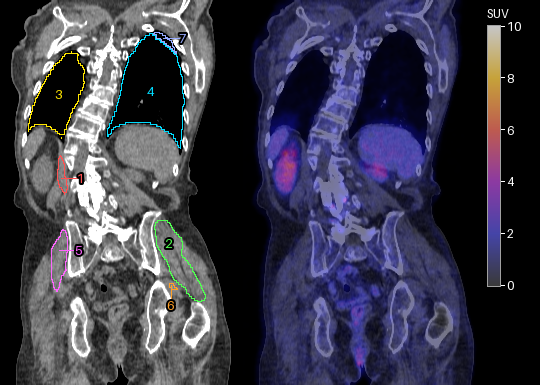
FDG PET/CT, coronal reformat; CT on the left, PET fused with CT on the right.
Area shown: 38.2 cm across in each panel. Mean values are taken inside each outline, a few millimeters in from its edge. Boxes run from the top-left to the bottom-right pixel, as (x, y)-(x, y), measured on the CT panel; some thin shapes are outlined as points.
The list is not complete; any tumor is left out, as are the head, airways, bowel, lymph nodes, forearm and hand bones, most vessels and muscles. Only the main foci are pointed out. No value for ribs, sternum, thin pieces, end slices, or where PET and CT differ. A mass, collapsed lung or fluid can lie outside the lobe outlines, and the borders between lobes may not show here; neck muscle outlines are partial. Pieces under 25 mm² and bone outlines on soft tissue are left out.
The plane lies in the back part of the trunk.
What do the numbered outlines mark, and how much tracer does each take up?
1: right psoas, SUVmean about 0.9
2: left gluteus medius, SUVmean about 0.7
3: right lower lobe, SUVmean about 0.6
4: left lower lobe, SUVmean about 0.5
5: right gluteus medius, SUVmean about 0.8
6: left gluteus minimus
7: left upper lobe
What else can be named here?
Left kidney: (127, 169)-(143, 180)
Right kidney: (32, 155)-(52, 192); SUVmean about 4.0
Liver: (26, 127)-(44, 159); SUVmean about 2.4
Spleen: (114, 125)-(177, 180); SUVmean about 2.2
Left deep back muscles: (111, 188)-(137, 215) and (114, 21)-(131, 45); SUVmean about 0.9
Right deep back muscles: (91, 23)-(108, 48) and (75, 211)-(88, 224); SUVmean about 0.9
Left gluteus maximus: outline (194, 258) (203, 267) (206, 274) (211, 288) (210, 301) (207, 300) (193, 264); SUVmean about 0.7
Right gluteus maximus: (28, 255)-(54, 377); SUVmean about 0.8
Left hip bone: (145, 281)-(170, 352); SUVmean about 1.0
Left ilium: (139, 211)-(160, 275); SUVmean about 1.3
Right hip bone: (70, 297)-(89, 356); SUVmean about 1.2
Right ilium: (65, 222)-(82, 277); SUVmean about 1.4
Sacrum: (117, 230)-(143, 266) and (81, 236)-(100, 271) and (100, 248)-(122, 261); SUVmean about 1.2
Left femur: (182, 302)-(209, 347); SUVmean about 0.4
Left scapula: outline (183, 0) (189, 1) (179, 17) (187, 30) (192, 47) (192, 53) (196, 60) (201, 60) (203, 62) (204, 67) (203, 87) (199, 92) (195, 87) (196, 69) (194, 60) (191, 55) (191, 44) (184, 26) (176, 18) (164, 17) (163, 15) (155, 15) (154, 13) (152, 13) (163, 12) (164, 14) (172, 14) (173, 12) (179, 10) and (143, 12)-(148, 17); SUVmean about 1.0
Right scapula: outline (54, 7) (58, 7) (62, 17) (69, 23) (85, 24) (82, 27) (69, 25) (48, 57) (53, 40) (60, 37) (64, 29) (61, 21) (54, 15)
Vertebrae (parts of 14 levels): (111, 26)-(113, 31) and (109, 35)-(111, 43) and (120, 39)-(127, 46) and (100, 44)-(119, 53) and (90, 51)-(105, 64) and (110, 53)-(119, 62) and (97, 63)-(100, 82) and (109, 72)-(115, 85) and (89, 86)-(113, 104) and (79, 100)-(107, 122) and (69, 114)-(100, 138) and (64, 134)-(95, 152) and (65, 156)-(72, 170) and (86, 156)-(105, 170) and (70, 169)-(101, 205) and (87, 176)-(90, 182) and (98, 185)-(104, 196) and (78, 195)-(85, 205) and (87, 199)-(98, 219) and (112, 199)-(116, 208) and (87, 209)-(92, 215) and (68, 211)-(71, 215) and (101, 213)-(117, 224) and (92, 223)-(126, 236) and (95, 225)-(100, 229); SUVmean about 1.4
Right ribs: outline (75, 35) (79, 37) (75, 43) (65, 46) (54, 53) (56, 47) (63, 40) (68, 39) (69, 37) (74, 37) and (78, 47)-(89, 55) and (42, 62)-(52, 73) and (87, 62)-(94, 73) and (90, 79)-(93, 89) and (33, 83)-(39, 94) and (24, 105)-(30, 119) and (21, 134)-(25, 145) and (24, 160)-(28, 168)
Left ribs: (142, 23)-(152, 31) and (129, 39)-(138, 45) and (174, 40)-(184, 53) and (122, 51)-(127, 59) and (182, 63)-(188, 75) and (116, 67)-(121, 76) and (183, 84)-(188, 97) and (183, 111)-(187, 124) and (182, 137)-(186, 150) and (173, 165)-(177, 175) and (152, 181)-(157, 187)
Increased uptake in or close to the left kidney lies at (133, 167)-(136, 171); peak SUV 4.4 in this picture. On PET there is increased uptake at (38, 151)-(51, 182) and (49, 151)-(51, 155), in or next to the right kidney (highest among them: peak SUV 5.3 in this picture).